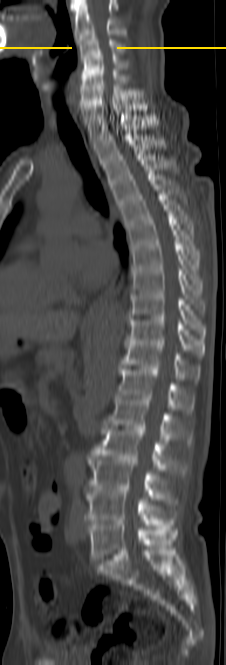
Sagittal CT along the spine; the yellow line, broken over the vertebra, marks the level of the next picture.
The line runs through the body of C3.
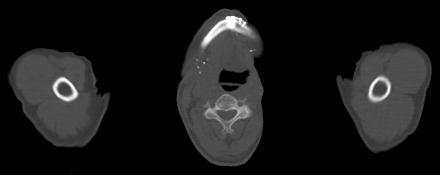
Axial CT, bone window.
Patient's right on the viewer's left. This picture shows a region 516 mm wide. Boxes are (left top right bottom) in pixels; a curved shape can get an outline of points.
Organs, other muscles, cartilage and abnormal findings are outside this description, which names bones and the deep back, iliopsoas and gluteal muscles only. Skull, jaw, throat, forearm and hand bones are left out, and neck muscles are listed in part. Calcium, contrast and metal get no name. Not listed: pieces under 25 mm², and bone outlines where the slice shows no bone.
The C3 vertebra is at (204 94 251 134). The left humerus is at (368 74 391 102). The right humerus is at (52 75 77 101).